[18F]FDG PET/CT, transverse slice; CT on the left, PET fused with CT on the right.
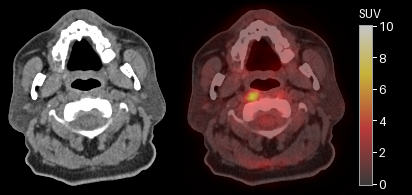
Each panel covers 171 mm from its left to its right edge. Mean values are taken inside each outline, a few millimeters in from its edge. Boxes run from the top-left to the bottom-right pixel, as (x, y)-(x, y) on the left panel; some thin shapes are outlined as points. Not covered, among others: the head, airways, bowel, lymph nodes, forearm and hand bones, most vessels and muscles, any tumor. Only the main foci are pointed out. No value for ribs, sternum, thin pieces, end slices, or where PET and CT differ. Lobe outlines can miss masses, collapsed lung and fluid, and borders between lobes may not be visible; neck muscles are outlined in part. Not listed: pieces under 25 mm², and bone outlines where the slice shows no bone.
Level of the upper cervical spine.
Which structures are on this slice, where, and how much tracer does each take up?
Cervical vertebrae (parts of two levels) at (100, 99)-(111, 116) and (77, 99)-(102, 110) and (64, 104)-(76, 119) and (49, 110)-(60, 121) and (81, 127)-(103, 136).
A focus of increased uptake lies at the level of the upper neck, near the midline, next to the spine, at (64, 88)-(106, 104); SUV up to 7.3 here. Uptake next to a vertebra can come from degenerative change or muscle, though infection, inflammation or a tumor can look alike.